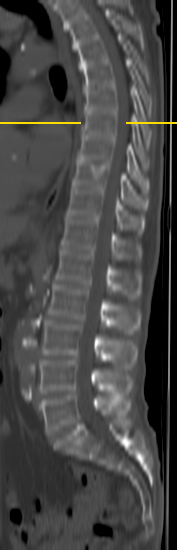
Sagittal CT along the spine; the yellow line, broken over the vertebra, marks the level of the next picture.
The line crosses the T8 vertebral body.
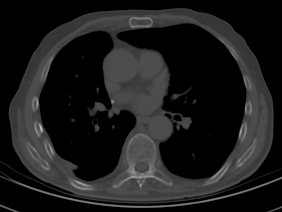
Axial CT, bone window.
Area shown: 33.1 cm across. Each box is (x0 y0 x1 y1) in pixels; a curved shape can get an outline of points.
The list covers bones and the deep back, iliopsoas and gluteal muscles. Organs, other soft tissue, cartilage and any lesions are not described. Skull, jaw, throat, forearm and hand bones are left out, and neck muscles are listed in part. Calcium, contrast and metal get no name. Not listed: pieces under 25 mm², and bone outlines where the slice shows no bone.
| Structure | Location |
|---|---|
| part of T7 | (137 178 144 185) |
| T8 vertebra | (113 134 171 187) |
| left 4th rib | (223 42 237 59) |
| left 5th rib | (244 77 250 90) |
| left 6th rib | (245 102 251 115) |
| left 7th rib | (239 123 246 141) |
| left 8th rib | (203 162 229 185) |
| right 4th rib | (41 58 51 81) |
| right 5th rib | (32 97 37 111) |
| right 6th rib | (34 122 42 136) |
| right 7th rib | (44 141 54 159) |
| right 8th rib | (70 180 95 189) |
| sternum | (129 17 152 27) |
| left scapula | (237 141 255 165) |
| right scapula | (27 144 49 169) |
| left deep back muscles | (144 180 171 191) |
| right deep back muscles | (114 181 136 192) |